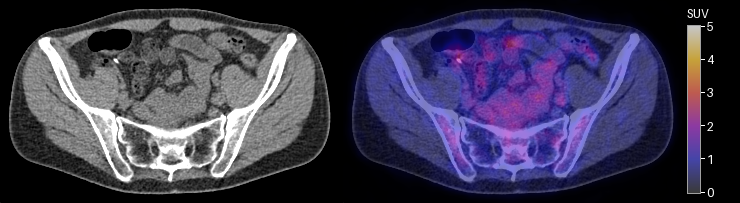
[18F]FDG PET/CT, axial view; CT on the left, PET fused with CT on the right.
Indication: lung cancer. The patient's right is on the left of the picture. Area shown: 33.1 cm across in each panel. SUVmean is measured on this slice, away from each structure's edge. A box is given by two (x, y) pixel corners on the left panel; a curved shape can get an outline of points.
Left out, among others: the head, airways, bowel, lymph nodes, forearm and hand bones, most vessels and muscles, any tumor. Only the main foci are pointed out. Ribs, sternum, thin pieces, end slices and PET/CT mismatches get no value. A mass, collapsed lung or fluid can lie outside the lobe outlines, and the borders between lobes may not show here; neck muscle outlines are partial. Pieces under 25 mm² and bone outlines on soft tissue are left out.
Pelvis.
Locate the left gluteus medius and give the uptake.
Outline (303, 58) (311, 64) (311, 95) (306, 111) (291, 123) (267, 132) (244, 148) (242, 142) (250, 125) (289, 89) (296, 67); SUVmean 0.6.
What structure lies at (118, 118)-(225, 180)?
Sacrum, SUVmean 1.2.
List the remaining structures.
Left iliac artery: (213, 76)-(218, 84)
Right iliac vein: (118, 92)-(128, 104)
Left gluteus minimus: outline (293, 48) (300, 52) (300, 60) (288, 84) (274, 101) (264, 104) (278, 84) (287, 53); SUVmean 0.7
Right deep back muscles: (139, 169)-(165, 180)
Left ilium: outline (290, 33) (295, 36) (295, 41) (286, 53) (277, 84) (252, 115) (229, 168) (216, 177) (212, 174) (212, 167) (221, 157) (226, 141) (227, 116) (236, 108) (246, 107) (263, 89) (281, 45); SUVmean 1.2
Left deep back muscles: (178, 170)-(198, 180)
Right gluteus maximus: outline (45, 128) (52, 128) (88, 145) (103, 158) (108, 169) (98, 168) (81, 155) (53, 143) (44, 134); SUVmean 0.5
Right iliopsoas: (64, 55)-(118, 106); SUVmean 0.7
Right gluteus medius: outline (29, 64) (38, 68) (52, 97) (92, 128) (98, 146) (92, 146) (61, 127) (45, 123) (33, 114) (24, 84) (24, 72); SUVmean 0.7
Left gluteus maximus: outline (289, 130) (295, 130) (297, 134) (288, 144) (243, 168) (235, 168) (236, 162) (247, 150); SUVmean 0.6
Left iliac vein: (212, 92)-(225, 104)
Right gluteus minimus: outline (39, 55) (43, 55) (48, 61) (55, 80) (72, 106) (59, 100) (45, 83) (38, 67); SUVmean 0.8
Right iliac artery: (119, 82)-(125, 87)
Right ilium: outline (42, 38) (49, 38) (78, 95) (93, 107) (109, 110) (117, 118) (115, 141) (121, 158) (131, 170) (129, 180) (121, 180) (116, 175) (92, 122) (65, 94) (49, 56) (39, 46); SUVmean 1.2
Left iliopsoas: (218, 41)-(280, 106); SUVmean 0.6